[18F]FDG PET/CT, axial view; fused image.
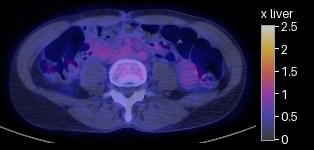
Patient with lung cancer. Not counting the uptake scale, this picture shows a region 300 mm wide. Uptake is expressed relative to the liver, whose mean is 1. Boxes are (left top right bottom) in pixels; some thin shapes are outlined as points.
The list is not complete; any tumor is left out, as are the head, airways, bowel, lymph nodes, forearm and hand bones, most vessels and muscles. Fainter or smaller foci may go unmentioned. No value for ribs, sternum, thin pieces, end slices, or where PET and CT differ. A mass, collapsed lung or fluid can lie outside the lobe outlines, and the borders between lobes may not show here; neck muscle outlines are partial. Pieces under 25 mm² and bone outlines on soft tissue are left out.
Abdominal level.
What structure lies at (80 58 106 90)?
Right psoas, mean uptake 0.3 times the liver's.
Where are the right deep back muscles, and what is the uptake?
At (71 101 123 128); mean uptake 0.3 times the liver's.
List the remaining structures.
Left common iliac vein: (125 53 140 59)
Vertebra: (109 60 145 86) and outline 112,92 120,94 126,99 134,94 143,94 141,99 130,106 129,120 125,118 126,108 110,94 104,95; mean uptake 0.7 times the liver's
Left common iliac artery: (138 52 146 59)
Left psoas: (152 61 175 90); mean uptake 0.2 times the liver's
Left deep back muscles: (134 99 183 129); mean uptake 0.3 times the liver's
Right common iliac artery: (122 46 130 53)